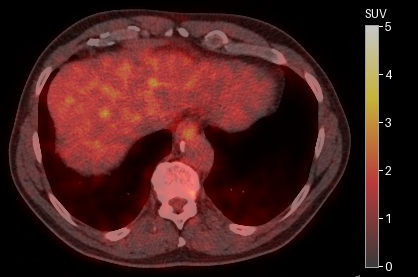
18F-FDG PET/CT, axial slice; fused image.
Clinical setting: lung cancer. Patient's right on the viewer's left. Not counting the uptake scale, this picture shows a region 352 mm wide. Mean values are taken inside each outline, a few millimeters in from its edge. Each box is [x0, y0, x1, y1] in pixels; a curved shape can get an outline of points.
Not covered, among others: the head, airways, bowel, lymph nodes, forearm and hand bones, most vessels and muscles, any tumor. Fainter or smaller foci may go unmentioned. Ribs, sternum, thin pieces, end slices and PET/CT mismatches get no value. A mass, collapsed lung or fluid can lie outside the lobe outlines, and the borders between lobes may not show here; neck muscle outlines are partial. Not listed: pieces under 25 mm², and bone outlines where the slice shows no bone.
Lower chest and upper abdomen.
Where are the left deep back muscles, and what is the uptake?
At [185, 218, 238, 251]; SUVmean 0.7.
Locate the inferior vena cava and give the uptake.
At [147, 112, 172, 131]; SUVmean 1.2, below the liver.
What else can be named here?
Left lower lobe: [204, 111, 316, 225]; SUVmean 0.3, well below the liver
Vertebrae (parts of two levels): [153, 161, 199, 210] and [159, 208, 195, 228]; SUVmean 1.5
Right lower lobe: outline 48,78 44,106 52,126 50,151 59,165 75,175 79,183 112,177 124,168 134,149 145,138 156,132 169,131 170,148 153,166 146,200 133,219 121,227 102,230 83,222 67,210 51,188 39,142 40,92; SUVmean 0.5, well below the liver
Right deep back muscles: [120, 220, 175, 253]; SUVmean 0.7
Myocardium: [219, 72, 273, 128]; SUVmean 1.3, below the liver
Left upper lobe: [279, 67, 316, 113]; SUVmean 0.3, well below the liver
Left ribs: [277, 54, 284, 62] and [305, 72, 321, 99] and [316, 126, 324, 156] and [285, 184, 309, 216] and [231, 224, 255, 234]
Right ribs: [36, 66, 50, 93] and [33, 132, 39, 160] and [48, 194, 73, 223] and [105, 229, 127, 240]
Liver: [47, 51, 193, 174]; SUVmean 1.7
Aorta: [180, 134, 213, 170]; SUVmean 1.3, below the liver
Right ventricle: [205, 61, 253, 96]; SUVmean 1.3, below the liver